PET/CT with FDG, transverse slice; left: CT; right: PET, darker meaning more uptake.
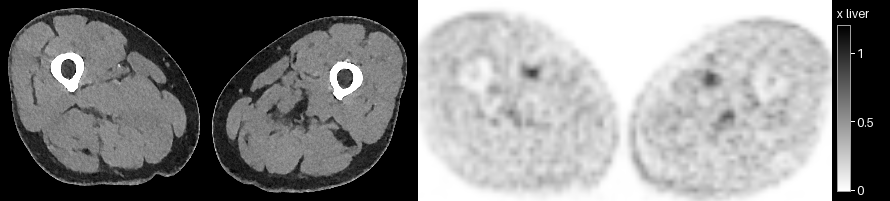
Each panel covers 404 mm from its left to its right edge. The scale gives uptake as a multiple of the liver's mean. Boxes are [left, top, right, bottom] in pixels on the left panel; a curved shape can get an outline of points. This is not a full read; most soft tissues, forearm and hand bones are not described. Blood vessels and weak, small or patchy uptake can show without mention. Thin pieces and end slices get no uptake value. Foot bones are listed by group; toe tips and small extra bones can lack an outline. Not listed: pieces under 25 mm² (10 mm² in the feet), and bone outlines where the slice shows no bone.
Thigh level.
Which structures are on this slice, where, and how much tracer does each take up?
Structures:
Left femur: [329, 60, 362, 98]; mean uptake 0.2 times the liver's
Right femur: [50, 51, 84, 90]; mean uptake 0.2 times the liver's